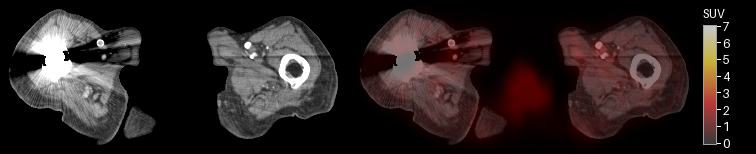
18F-FDG PET/CT, axial view; left: CT; right: fused PET/CT.
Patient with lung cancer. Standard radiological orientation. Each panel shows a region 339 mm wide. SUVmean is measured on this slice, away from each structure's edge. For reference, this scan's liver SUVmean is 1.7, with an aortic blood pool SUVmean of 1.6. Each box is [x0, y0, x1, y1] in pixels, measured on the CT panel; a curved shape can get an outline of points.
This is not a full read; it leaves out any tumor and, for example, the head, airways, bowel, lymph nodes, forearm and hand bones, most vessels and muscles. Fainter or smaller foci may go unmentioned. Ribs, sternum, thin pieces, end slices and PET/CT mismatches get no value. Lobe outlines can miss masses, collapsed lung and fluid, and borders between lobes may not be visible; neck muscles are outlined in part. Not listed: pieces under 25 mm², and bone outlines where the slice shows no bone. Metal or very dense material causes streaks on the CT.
Upper thighs.
Structures:
- Left gluteus maximus: [260, 89, 298, 113]; SUVmean 0.7
- Right gluteus maximus: [62, 93, 79, 107]
- Left femur: [279, 53, 309, 88]; SUVmean 0.4
- Right femur: [42, 44, 71, 82]; SUVmean 0.3